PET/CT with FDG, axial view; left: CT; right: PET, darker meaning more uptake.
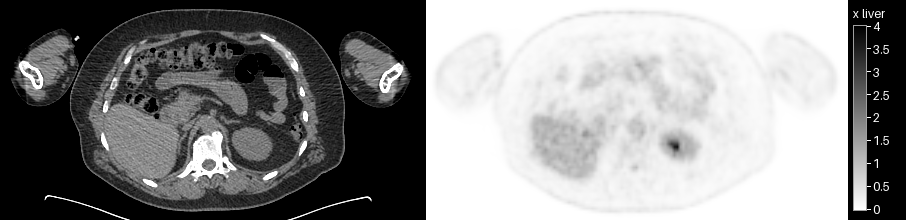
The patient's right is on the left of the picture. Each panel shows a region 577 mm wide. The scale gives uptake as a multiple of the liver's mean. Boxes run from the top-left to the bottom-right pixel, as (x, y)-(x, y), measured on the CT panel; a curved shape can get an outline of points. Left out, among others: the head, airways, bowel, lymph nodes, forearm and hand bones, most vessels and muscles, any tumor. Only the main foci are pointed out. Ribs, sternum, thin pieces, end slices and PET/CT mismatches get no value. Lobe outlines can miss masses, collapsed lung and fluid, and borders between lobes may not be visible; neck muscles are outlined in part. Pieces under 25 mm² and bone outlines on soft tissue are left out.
Abdomen.
Left adrenal gland at (223, 118)-(238, 125). The right adrenal gland is at (179, 132)-(187, 150). Left kidney, (232, 129)-(269, 160), mean uptake 1.5 times the liver's. Liver (105, 102)-(179, 179): mean uptake on this slice 1.0 times the whole liver's mean. Pancreas, (172, 89)-(200, 120), mean uptake 0.6 times the liver's. Aorta, (201, 117)-(216, 132), mean uptake 0.9 times the liver's. Inferior vena cava: (182, 121)-(192, 130). Portal and splenic vein: (197, 96)-(219, 103). The left deep back muscles are at (214, 173)-(259, 193), mean uptake 0.2 times the liver's. The right deep back muscles are at (161, 177)-(207, 196), mean uptake 0.2 times the liver's. Left humerus, (379, 63)-(402, 92), mean uptake 0.2 times the liver's. Right humerus, (19, 61)-(42, 88), mean uptake 0.2 times the liver's. Vertebra (192, 136)-(228, 180): mean uptake 0.5 times the liver's. Right ribs: (111, 78)-(116, 89) and (103, 101)-(107, 112) and (101, 134)-(108, 149) and (179, 163)-(193, 176) and (143, 179)-(156, 186). Left ribs at (292, 60)-(297, 70) and (301, 88)-(304, 95) and (304, 112)-(306, 121) and (299, 141)-(306, 155) and (224, 157)-(235, 169) and (263, 171)-(277, 179).
Increased uptake in or close to the left kidney lies at (242, 140)-(253, 151); peak uptake 3.7 times the liver's mean.